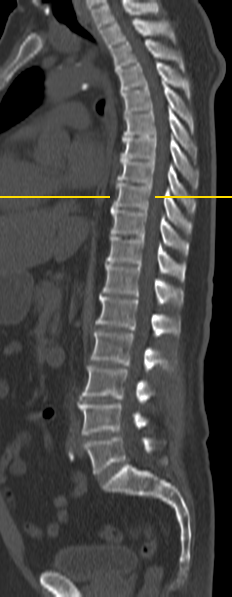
The yellow line on this side view shows where the following axial slice lies.
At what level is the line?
The slice is at T9.
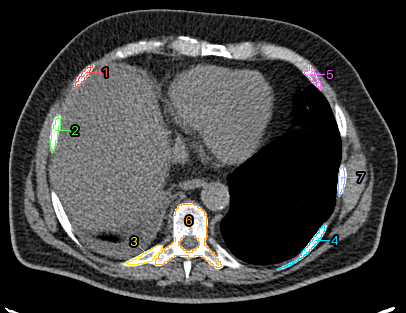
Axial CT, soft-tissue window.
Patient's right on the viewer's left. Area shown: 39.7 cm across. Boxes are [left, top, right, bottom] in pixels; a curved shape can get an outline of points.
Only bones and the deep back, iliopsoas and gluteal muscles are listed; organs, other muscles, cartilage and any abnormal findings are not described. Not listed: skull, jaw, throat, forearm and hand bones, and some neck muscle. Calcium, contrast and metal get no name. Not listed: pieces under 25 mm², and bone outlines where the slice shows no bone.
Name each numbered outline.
1: right 6th rib
2: right 7th rib
3: right 9th rib
4: left 8th rib
5: left 5th rib
6: T9 vertebra
7: left 7th rib
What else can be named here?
Part of T8: [184, 261, 191, 275]
Left 6th rib: [336, 107, 344, 137]
Left 9th rib: [216, 247, 238, 267]
Right 8th rib: [53, 193, 78, 243]
Sternum: [200, 43, 232, 57]
Left deep back muscles: [192, 261, 243, 283]
Right deep back muscles: [133, 261, 183, 280]